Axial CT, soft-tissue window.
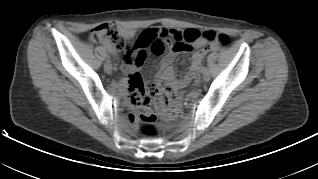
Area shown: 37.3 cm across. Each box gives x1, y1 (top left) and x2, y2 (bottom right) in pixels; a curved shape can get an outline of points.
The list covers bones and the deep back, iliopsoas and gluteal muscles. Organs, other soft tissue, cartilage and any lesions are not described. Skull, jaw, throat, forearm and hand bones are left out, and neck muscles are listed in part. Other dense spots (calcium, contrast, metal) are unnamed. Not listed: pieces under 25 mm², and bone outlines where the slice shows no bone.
Pelvis.
Structures:
- Left ilium: outline 244,43 249,48 244,78 230,91 209,124 198,129 195,125 198,105
- Right ilium: outline 51,28 67,39 77,55 97,75 110,97 112,117 106,123 99,120 79,81 63,65
- Sacrum: x1=114 y1=131 x2=191 y2=157 and x1=113 y1=99 x2=118 y2=115
- Left gluteus maximus: outline 260,101 269,102 260,116 203,146 192,147 230,114
- Right gluteus maximus: outline 42,89 65,99 106,132 111,137 114,148 108,147 50,111 39,95
- Left gluteus medius: outline 270,46 277,48 284,66 284,78 279,92 272,99 248,102 229,109 228,104 238,93 265,74 265,57
- Right gluteus medius: outline 34,39 42,43 46,60 52,70 76,90 89,109 60,92 39,87 35,83 29,63 29,45
- Left gluteus minimus: outline 260,46 266,47 260,73 247,86 232,92 249,72 253,53
- Right gluteus minimus: outline 45,34 52,40 60,60 78,82 78,87 65,78 51,62 43,42
- Left iliopsoas: outline 246,32 251,34 251,38 239,46 220,72 212,74 206,64 208,55 227,48
- Right iliopsoas: outline 61,28 91,47 103,50 104,57 97,67 92,68 81,58